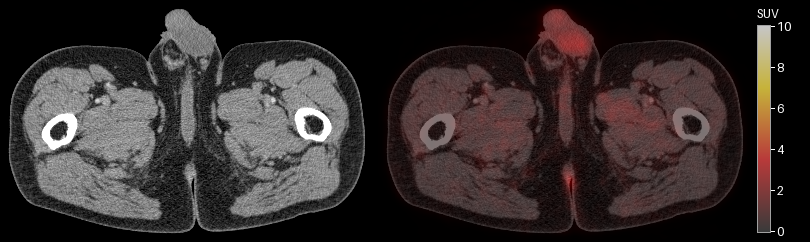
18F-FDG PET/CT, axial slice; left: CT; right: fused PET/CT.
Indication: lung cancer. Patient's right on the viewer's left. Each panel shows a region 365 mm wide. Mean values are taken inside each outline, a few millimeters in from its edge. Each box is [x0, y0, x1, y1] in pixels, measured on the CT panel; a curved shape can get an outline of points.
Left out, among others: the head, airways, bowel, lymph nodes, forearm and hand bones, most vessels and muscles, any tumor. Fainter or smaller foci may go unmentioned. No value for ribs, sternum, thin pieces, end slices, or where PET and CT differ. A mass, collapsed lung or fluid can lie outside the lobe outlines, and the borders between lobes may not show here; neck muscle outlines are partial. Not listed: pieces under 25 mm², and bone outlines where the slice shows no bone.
Level of the upper thighs, below the pelvic bones.
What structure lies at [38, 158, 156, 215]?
Right gluteus maximus, SUVmean about 0.5.
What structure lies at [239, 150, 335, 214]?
Left gluteus maximus, SUVmean about 0.5.
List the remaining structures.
Left femur: [295, 107, 331, 141]; SUVmean about 0.4
Right femur: [42, 113, 77, 149]; SUVmean about 0.4